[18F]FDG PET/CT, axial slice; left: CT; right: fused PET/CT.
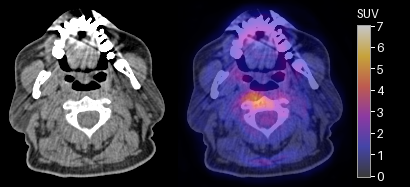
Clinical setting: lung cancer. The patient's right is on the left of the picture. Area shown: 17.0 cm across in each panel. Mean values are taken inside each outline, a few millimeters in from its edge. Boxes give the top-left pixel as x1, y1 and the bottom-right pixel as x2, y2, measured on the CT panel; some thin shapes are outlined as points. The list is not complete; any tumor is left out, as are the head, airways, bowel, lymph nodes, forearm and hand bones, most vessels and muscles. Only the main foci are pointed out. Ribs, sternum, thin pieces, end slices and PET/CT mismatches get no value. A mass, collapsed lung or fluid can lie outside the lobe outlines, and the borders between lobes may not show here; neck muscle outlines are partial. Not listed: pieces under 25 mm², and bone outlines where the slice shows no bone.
Level of the upper cervical spine.
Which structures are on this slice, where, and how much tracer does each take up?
| Structure | Location |
|---|---|
| cervical vertebra | x1=63 y1=97 x2=109 y2=136 |
Focal uptake at the level of the upper neck, near the midline, next to the spine, at x1=61 y1=90 x2=108 y2=106: peak SUV 4.9 in this picture. A focus of increased uptake lies at the level of the upper neck, over 4 cm in front of the spine, at x1=64 y1=30 x2=76 y2=41; peak SUV 3.0 in this picture. At the edge of a vertebra, degenerative change or muscle can take up FDG; infection, inflammation or a tumor can look the same.